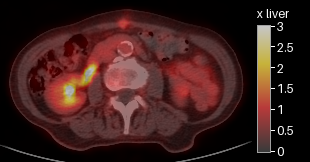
FDG PET/CT, axial slice; PET fused with CT.
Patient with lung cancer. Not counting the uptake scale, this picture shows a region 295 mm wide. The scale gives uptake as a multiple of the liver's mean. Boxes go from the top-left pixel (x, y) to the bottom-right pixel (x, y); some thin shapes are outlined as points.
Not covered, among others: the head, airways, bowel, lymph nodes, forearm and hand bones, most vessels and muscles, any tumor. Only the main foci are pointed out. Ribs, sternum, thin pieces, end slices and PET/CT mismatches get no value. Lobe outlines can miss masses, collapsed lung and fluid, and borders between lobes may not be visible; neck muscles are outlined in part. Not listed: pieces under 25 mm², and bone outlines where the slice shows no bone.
The slice passes through the abdomen.
The left kidney is at (173, 95) to (183, 104). Right kidney, (44, 73) to (85, 113), mean uptake 1.2 times the liver's. The aorta is at (117, 41) to (133, 55). Inferior vena cava: (102, 50) to (115, 62). The left deep back muscles are at (133, 106) to (177, 135), mean uptake 0.3 times the liver's. The right deep back muscles are at (72, 110) to (120, 137), mean uptake 0.3 times the liver's. The left psoas is at (149, 67) to (161, 96), mean uptake 0.3 times the liver's. Right psoas, (88, 73) to (101, 101), mean uptake 0.4 times the liver's. Vertebrae (parts of two levels) at (104, 60) to (147, 90) and (135, 96) to (147, 107) and (109, 98) to (114, 103) and outline (132, 101) (136, 102) (137, 107) (131, 112) (128, 119) (128, 132) (124, 133) (124, 117) (114, 107) (113, 103) (119, 102) (125, 107).
Increased uptake in or close to the right kidney lies at (64, 84) to (74, 102) and (83, 65) to (94, 83); brightest of these: peak above 3 times the liver's mean, the top of the scale.